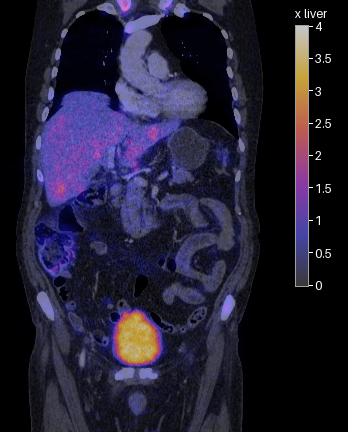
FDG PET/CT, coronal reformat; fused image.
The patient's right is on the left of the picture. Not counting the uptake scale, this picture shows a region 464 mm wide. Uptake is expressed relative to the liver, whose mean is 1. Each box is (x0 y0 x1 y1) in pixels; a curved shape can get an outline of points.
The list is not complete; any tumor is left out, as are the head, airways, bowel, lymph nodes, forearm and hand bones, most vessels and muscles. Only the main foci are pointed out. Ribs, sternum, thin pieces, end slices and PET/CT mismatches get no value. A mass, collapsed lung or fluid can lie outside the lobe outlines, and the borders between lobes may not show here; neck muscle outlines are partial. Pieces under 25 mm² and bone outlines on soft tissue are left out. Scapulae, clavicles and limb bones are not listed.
The plane lies in the middle of the trunk.
On this slice:
- Liver: (40 100 178 206); mean uptake on this slice 1.0 times the whole liver's mean away from the focus
- Left lower lobe: (225 126 236 136)
- Right lower lobe: outline 63,90 70,91 62,94 59,99 58,108 47,118 49,110 53,106 54,92
- Right middle lobe: (56 67 117 109); mean uptake 0.1 times the liver's
- Left upper lobe: (161 13 236 128); mean uptake 0.1 times the liver's
- Right upper lobe: (58 10 121 69); mean uptake 0.1 times the liver's
- Pancreas: (120 180 147 231) and (170 169 193 183); mean uptake 0.5 times the liver's
- Stomach: (167 126 208 169); mean uptake 0.2 times the liver's
- Myocardium: outline 179,76 191,77 204,87 205,104 201,111 191,118 167,119 157,111 154,97 160,100 164,108 173,114 183,114 193,110 199,100 197,89 189,82 178,82 171,86 166,86 162,83 164,79; mean uptake 0.3 times the liver's
- Right atrium: (112 77 153 117); mean uptake 0.5 times the liver's
- Left ventricle: (153 82 198 113); mean uptake 0.4 times the liver's
- Right ventricle: (153 101 156 112)
- Aorta: (119 30 158 91); mean uptake 0.4 times the liver's
- Right iliac or femoral artery: (79 349 83 365)
- Inferior vena cava: (135 120 137 123)
- Portal and splenic vein: (107 145 114 168) and (132 176 146 185) and (158 171 167 179); mean uptake 0.6 times the liver's
- Pulmonary artery: (145 51 166 76); mean uptake 0.4 times the liver's
- Left iliopsoas: (206 312 219 349); mean uptake 0.2 times the liver's
- Right iliopsoas: (56 318 69 351)
- Left hip bone: (220 295 234 319) and (139 368 156 378); mean uptake 0.9 times the liver's
- Right hip bone: (37 291 52 319) and (115 367 132 379); mean uptake 0.5 times the liver's
- Right ribs: (96 2 114 13) and (76 11 83 16) and (61 29 67 36) and (56 49 60 59) and (51 66 56 76) and (48 87 52 98) and (42 107 48 119) and (37 135 39 148) and (37 169 42 179)
- Left ribs: (173 4 189 16) and (203 13 211 18) and (222 30 226 37) and (227 47 231 57) and (227 66 231 76) and (232 87 236 99) and (234 109 238 123) and (239 139 243 149) and (236 171 240 179)
A focus of increased uptake lies in the liver, at (60 186 62 190); peak uptake 2.0 times the liver's mean. Focal uptake in the chest, right of the midline, at (120 0 128 13): peak uptake 1.9 times the liver's mean.
There is also increased uptake at (115 311 158 363) (peak uptake 3.7 times the liver's mean).